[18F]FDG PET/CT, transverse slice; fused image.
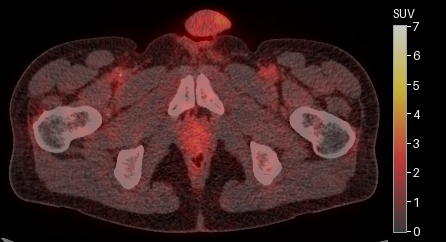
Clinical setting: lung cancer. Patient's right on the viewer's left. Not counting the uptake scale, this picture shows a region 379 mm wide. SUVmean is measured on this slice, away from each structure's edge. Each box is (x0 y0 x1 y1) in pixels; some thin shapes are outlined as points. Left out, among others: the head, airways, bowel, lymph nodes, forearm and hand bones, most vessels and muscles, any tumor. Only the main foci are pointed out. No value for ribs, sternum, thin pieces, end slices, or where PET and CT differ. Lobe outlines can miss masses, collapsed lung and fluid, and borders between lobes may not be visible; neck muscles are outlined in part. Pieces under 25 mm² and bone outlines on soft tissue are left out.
The slice passes through the pelvis.
Left gluteus maximus, (223 162 350 211), mean SUV 0.6. Right gluteus maximus, (37 156 176 212), mean SUV 0.6. The left iliopsoas muscle is at (283 81 310 103), mean SUV 0.9. The right iliopsoas muscle is at (81 78 109 103), mean SUV 0.8. Left ischium (251 141 280 185): mean SUV 1.1. Left pubis (197 73 223 115): mean SUV 1.4. Right ischium (114 145 142 188): mean SUV 0.9. Right pubis, (167 75 193 117), mean SUV 1.1. Left femur (290 106 355 158): mean SUV 0.5. Right femur (33 105 101 152): mean SUV 0.7.